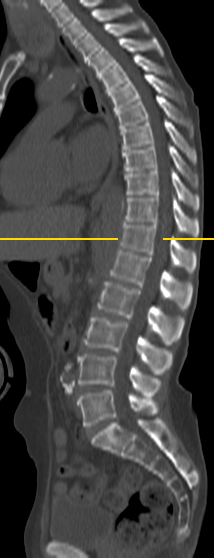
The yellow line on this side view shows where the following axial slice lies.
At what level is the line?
The line runs through the body of T12.
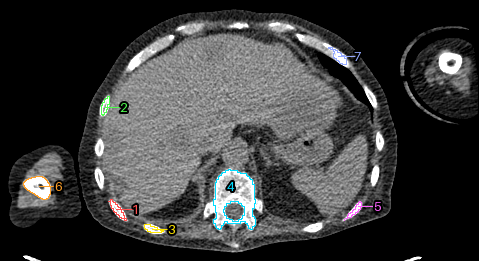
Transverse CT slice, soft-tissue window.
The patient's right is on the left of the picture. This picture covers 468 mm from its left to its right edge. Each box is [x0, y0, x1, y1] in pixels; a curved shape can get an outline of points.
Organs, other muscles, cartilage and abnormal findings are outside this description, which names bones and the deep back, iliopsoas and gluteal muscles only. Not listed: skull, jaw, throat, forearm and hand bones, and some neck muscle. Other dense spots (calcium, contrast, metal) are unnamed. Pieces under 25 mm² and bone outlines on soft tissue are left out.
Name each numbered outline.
1: right 10th rib
2: right 7th rib
3: right 11th rib
4: T12 vertebra
5: left 10th rib
6: right humerus
7: left 6th rib
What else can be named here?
Left 7th rib: [364, 87, 375, 106]
Left 8th rib: [376, 132, 383, 149]
Left 9th rib: [372, 165, 378, 185]
Left 11th rib: [305, 222, 321, 231]
Left 12th rib: [256, 201, 261, 211]
Right 6th rib: [128, 53, 140, 68]
Right 8th rib: [96, 139, 103, 154]
Right 9th rib: [94, 169, 103, 188]
Right 12th rib: [204, 204, 212, 217]
Left humerus: [439, 52, 461, 83]
Left deep back muscles: [241, 222, 287, 241]
Right deep back muscles: [185, 224, 230, 243]